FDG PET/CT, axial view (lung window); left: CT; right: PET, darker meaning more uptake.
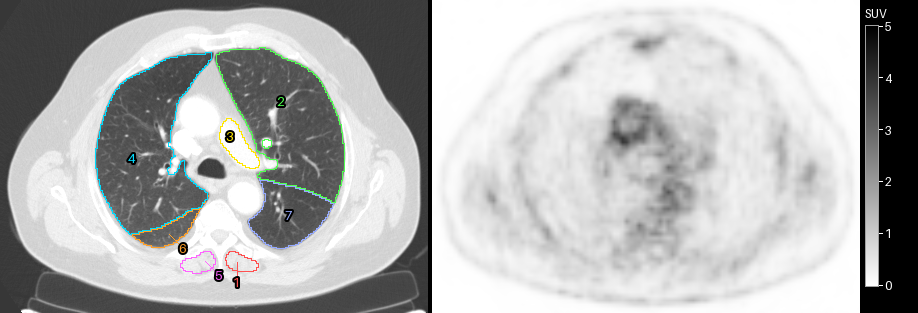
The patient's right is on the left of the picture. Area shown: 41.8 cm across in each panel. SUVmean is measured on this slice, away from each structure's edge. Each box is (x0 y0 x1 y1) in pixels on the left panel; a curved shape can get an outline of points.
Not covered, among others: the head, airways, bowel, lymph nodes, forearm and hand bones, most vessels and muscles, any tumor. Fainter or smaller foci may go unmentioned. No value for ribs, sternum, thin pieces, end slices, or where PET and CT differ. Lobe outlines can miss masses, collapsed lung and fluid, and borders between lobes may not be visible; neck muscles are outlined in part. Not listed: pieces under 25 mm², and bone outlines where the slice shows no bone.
The slice passes through the chest.
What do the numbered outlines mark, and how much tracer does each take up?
1: left deep back muscles, SUVmean 0.9
2: left upper lobe, SUVmean 0.6
3: pulmonary artery, SUVmean 2.0
4: right upper lobe, SUVmean 0.5
5: right deep back muscles, SUVmean 1.0
6: right lower lobe
7: left lower lobe, SUVmean 0.6
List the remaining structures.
Aorta: (180 97 219 134) and (228 181 259 213); SUVmean 2.2
Left scapula: outline 378,171 382,172 382,182 371,195 367,207 357,221 327,248 331,240 352,223 366,206 369,200 370,184
Right scapula: outline 55,186 63,190 73,217 88,232 100,236 111,244 114,252 84,231 72,219 67,206 51,193 51,189
Sternum: (199 31 238 49)
Vertebrae (parts of two levels): (200 200 236 230) and (202 229 215 244) and (223 234 235 244) and (202 238 236 265) and (237 245 251 256) and (186 246 202 257)
Right ribs: (119 72 130 80) and outline 89,175 96,184 108,216 122,239 133,250 117,240 106,227 92,199 and outline 197,220 202,227 201,235 184,252 181,258 174,257 172,252 183,246 194,235
Left ribs: (288 52 305 63) and (340 114 353 210) and (235 223 271 257)